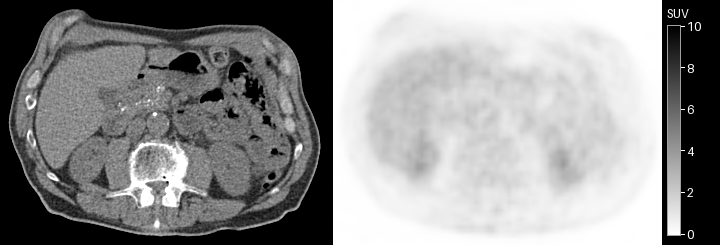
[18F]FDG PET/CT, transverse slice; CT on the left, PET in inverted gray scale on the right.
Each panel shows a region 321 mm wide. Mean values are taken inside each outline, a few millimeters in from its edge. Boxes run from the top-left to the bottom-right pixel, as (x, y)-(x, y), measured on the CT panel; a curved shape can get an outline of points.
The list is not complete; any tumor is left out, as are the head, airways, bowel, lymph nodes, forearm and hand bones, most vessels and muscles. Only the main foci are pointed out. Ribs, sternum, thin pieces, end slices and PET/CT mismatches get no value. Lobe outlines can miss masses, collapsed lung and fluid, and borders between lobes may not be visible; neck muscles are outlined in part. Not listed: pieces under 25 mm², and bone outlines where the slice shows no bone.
Abdomen.
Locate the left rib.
At (295, 144)-(302, 156).
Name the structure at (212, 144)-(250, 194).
Left kidney, SUVmean 2.5.
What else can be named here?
Left deep back muscles: (164, 198)-(225, 227); SUVmean 0.7
Right psoas: (104, 140)-(128, 185); SUVmean 0.9
Aorta: (148, 114)-(168, 133); SUVmean 1.9
Liver: (35, 46)-(179, 168); SUVmean 2.3
Vertebrae (parts of two levels): (108, 143)-(205, 207) and (143, 192)-(153, 205) and (163, 194)-(173, 205); SUVmean 1.6
Right deep back muscles: (86, 198)-(153, 228); SUVmean 0.8
Left psoas: (186, 146)-(210, 188); SUVmean 0.9
Gallbladder: (98, 88)-(116, 107); SUVmean 1.6
Inferior vena cava: (126, 118)-(145, 136); SUVmean 1.8
Right ribs: (26, 95)-(36, 108) and (27, 129)-(34, 145) and (47, 172)-(57, 180)
Stomach: (143, 51)-(217, 93); SUVmean 1.5
Right kidney: (71, 137)-(102, 179); SUVmean 3.0
Pancreas: (126, 91)-(165, 114); SUVmean 1.8